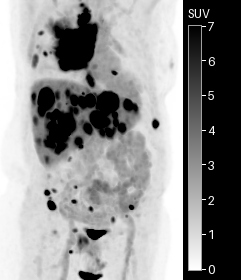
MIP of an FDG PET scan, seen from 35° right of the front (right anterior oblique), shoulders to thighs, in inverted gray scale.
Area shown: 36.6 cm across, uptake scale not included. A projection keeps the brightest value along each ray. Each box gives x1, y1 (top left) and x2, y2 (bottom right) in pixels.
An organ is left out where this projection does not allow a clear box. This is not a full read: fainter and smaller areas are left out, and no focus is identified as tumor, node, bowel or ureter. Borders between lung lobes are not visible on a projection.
Visible uptake, head to foot:
- Left kidney: x1=89 y1=90 x2=125 y2=144; peak above SUV 7, the top of the scale
- Right kidney: x1=39 y1=106 x2=74 y2=159; peak above SUV 7, the top of the scale
- Urinary bladder: x1=82 y1=224 x2=114 y2=241; peak above SUV 7, the top of the scale
There is a focus of increased uptake in the region below the hip bones, near the midline (peak above SUV 7, the top of the scale), at x1=77 y1=271 x2=103 y2=279. A focus of increased uptake lies over the right hip bone, at x1=46 y1=200 x2=57 y2=210; peak above SUV 7, the top of the scale. An area of increased uptake lies in the chest, right of the midline, covering x1=49 y1=2 x2=100 y2=72; peak above SUV 7, the top of the scale. There is a focus of increased uptake in the lower chest or upper abdomen, right of the midline (peak above SUV 7, the top of the scale), at x1=37 y1=86 x2=60 y2=111. A focus of increased uptake lies over a left rib, at x1=151 y1=119 x2=160 y2=128; peak above SUV 7, the top of the scale. Focal uptake over the right hip bone, at x1=43 y1=189 x2=51 y2=196: peak above SUV 7, the top of the scale.
Further areas of uptake project over the abdomen or pelvis at x1=87 y1=90 x2=120 y2=134, x1=42 y1=105 x2=76 y2=151, x1=63 y1=87 x2=88 y2=110, x1=121 y1=98 x2=138 y2=113, x1=73 y1=135 x2=84 y2=147 and x1=36 y1=106 x2=46 y2=117; brightest of these: peak above SUV 7, the top of the scale.